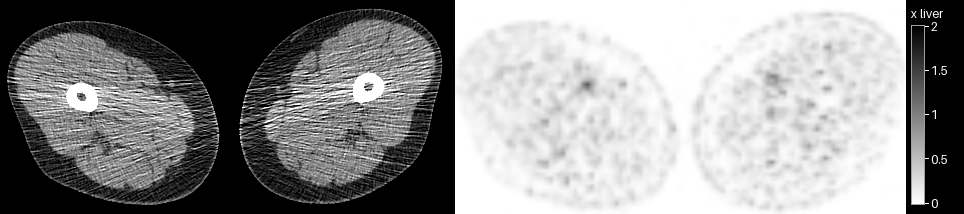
[18F]FDG PET/CT, axial slice; left: CT; right: PET, darker meaning more uptake.
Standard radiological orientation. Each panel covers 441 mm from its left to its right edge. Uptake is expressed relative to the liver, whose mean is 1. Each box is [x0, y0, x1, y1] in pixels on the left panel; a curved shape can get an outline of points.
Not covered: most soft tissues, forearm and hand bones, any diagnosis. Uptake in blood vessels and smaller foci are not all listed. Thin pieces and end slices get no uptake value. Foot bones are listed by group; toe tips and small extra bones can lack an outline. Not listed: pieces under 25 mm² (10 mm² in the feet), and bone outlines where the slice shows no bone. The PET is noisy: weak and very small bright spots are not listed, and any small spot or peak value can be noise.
Thighs.
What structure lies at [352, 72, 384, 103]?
Left femur, mean uptake 0.2 times the liver's.
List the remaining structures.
Right femur: [66, 82, 98, 111]; mean uptake 0.2 times the liver's